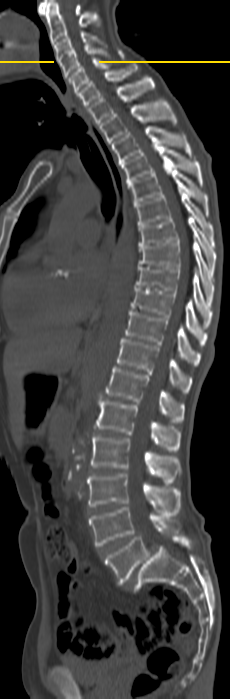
The yellow line on this side view shows where the following axial slice lies.
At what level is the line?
The line runs through the body of C4.
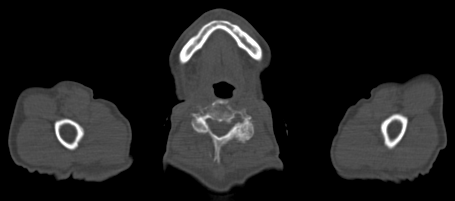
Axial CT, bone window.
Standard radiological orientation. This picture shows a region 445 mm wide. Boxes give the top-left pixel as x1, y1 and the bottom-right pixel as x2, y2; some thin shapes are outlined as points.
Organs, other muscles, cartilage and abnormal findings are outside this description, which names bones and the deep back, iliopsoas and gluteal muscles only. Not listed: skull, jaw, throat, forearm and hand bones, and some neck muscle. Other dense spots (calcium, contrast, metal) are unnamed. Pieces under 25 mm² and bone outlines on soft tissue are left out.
| Structure | Location |
|---|---|
| C4 vertebra | x1=192 y1=101 x2=245 y2=126 |
| part of C5 | outline 200,117 218,137 225,136 238,122 242,124 249,120 252,135 243,141 233,136 219,148 219,161 213,160 215,144 212,136 193,129 |
| left humerus | x1=381 y1=113 x2=407 y2=149 |
| right humerus | x1=54 y1=118 x2=83 y2=150 |
| left deep back muscles (part) | x1=227 y1=148 x2=245 y2=164 |